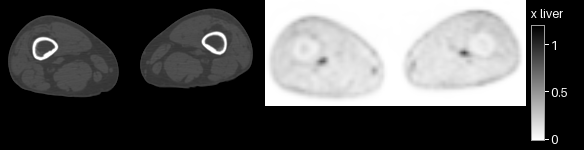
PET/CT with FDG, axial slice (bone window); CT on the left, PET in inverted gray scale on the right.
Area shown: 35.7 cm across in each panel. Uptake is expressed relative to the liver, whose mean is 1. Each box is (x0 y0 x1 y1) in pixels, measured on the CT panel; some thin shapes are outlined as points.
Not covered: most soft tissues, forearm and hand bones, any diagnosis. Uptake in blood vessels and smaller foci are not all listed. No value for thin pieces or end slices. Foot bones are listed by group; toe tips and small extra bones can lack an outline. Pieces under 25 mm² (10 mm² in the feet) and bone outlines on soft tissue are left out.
The slice passes through the thighs.
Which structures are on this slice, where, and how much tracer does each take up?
[{"structure": "left femur", "location": "(201 31 226 54)", "uptake": "mean uptake 0.1 times the liver's"}, {"structure": "right femur", "location": "(32 36 58 60)", "uptake": "mean uptake 0.1 times the liver's"}]